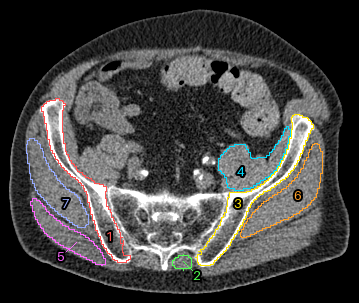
Transverse CT slice, soft-tissue window.
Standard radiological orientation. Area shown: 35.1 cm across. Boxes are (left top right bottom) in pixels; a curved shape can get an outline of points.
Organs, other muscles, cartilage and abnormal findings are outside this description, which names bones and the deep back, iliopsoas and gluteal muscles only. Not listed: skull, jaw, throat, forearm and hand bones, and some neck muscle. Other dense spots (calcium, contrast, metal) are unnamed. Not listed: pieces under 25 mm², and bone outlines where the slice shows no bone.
Pelvis.
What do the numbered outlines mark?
1: right ilium
2: left deep back muscles
3: left ilium
4: left iliopsoas
5: right gluteus maximus
6: left gluteus medius
7: right gluteus medius
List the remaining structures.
Sacrum: (107 186 226 268)
Right deep back muscles: (135 251 157 268)
Left gluteus maximus: outline 306,217 316,218 317,225 300,247 236,270 215,270 218,263 238,246 288,228
Left gluteus minimus: (263 177 291 197)
Right gluteus minimus: outline 40,123 45,131 49,151 60,168 73,181 73,185 61,179 50,168 41,145 38,127
Right iliopsoas: (64 123 126 180)